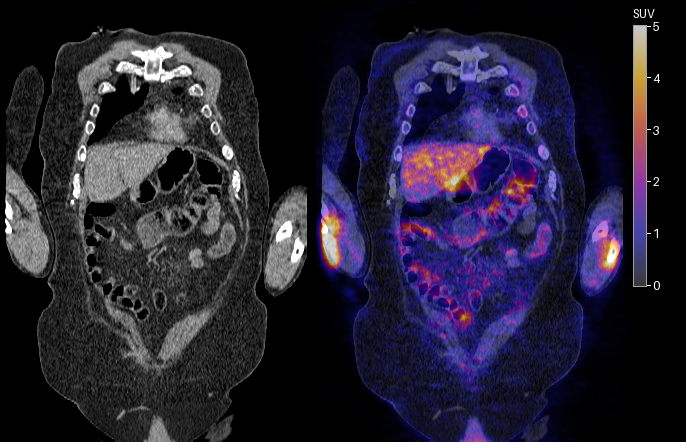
PET/CT with FDG, coronal view; left: CT; right: fused PET/CT.
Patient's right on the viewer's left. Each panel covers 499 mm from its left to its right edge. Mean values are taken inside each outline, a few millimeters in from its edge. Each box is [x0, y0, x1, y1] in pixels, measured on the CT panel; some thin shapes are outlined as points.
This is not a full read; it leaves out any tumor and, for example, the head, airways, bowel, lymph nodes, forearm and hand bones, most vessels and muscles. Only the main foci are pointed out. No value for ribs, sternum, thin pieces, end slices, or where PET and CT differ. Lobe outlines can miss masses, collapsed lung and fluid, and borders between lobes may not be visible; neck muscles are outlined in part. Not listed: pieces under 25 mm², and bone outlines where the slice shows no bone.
The plane lies in the front part of the trunk.
Anatomy and uptake:
- Liver: [84, 144, 173, 201]; mean SUV 2.5
- Middle lobe of the right lung: outline 106,97 117,97 118,99 143,98 140,106 127,111 119,117 109,127 104,136 88,143 96,130 97,118; mean SUV 0.4
- Upper lobe of the right lung: [107, 86, 146, 98]
- Stomach with its contents: [130, 146, 195, 203]; mean SUV 1.1; in or next to it: peak above the display maximum of SUV 5
- Right ventricle: [149, 107, 184, 141]; mean SUV 1.0
- Sternum: [142, 47, 163, 80]
- Right ribs: [96, 82, 104, 91] and [91, 105, 98, 115] and [86, 122, 93, 134] and [77, 146, 85, 160] and [73, 174, 78, 184]
- Left ribs: [193, 84, 201, 95] and [200, 105, 210, 117] and [210, 124, 218, 134] and [222, 146, 231, 158]
An area of increased uptake lies in or next to an elbow, forearm or hand, covering [5, 217, 21, 265]; peak above the display maximum of SUV 5. A focus of increased uptake lies in or next to an elbow, forearm or hand, at [288, 245, 300, 267]; peak above the display maximum of SUV 5. Focal uptake in the lower chest or upper abdomen, left of the midline, at [201, 182, 204, 184]: SUV up to 4.1 here.